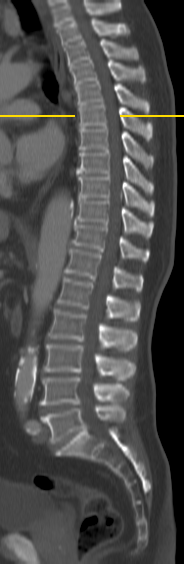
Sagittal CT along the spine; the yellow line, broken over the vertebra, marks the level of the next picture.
The slice is at T6.
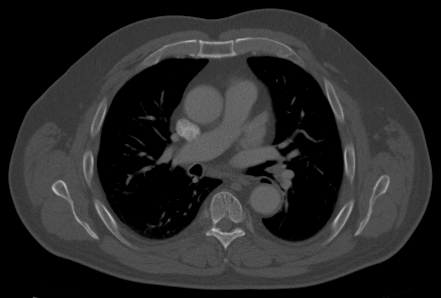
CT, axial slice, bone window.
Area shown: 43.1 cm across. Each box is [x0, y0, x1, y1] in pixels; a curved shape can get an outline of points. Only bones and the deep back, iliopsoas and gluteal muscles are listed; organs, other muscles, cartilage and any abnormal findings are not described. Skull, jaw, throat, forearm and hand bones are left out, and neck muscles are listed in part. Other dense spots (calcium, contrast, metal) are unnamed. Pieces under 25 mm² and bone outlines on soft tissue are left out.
Structures:
T6 vertebra: [204, 192, 244, 248]
Left 4th rib: [325, 81, 343, 121]
Left 5th rib: [344, 145, 353, 181]
Left 6th rib: outline 351,201 352,208 340,231 325,243 333,231 331,227 334,219 344,208 344,205
Left 7th rib: [246, 221, 252, 230]
Right 4th rib: [91, 101, 106, 135]
Right 5th rib: [83, 152, 92, 184]
Right 6th rib: outline 96,201 101,202 109,212 115,221 119,235 129,242 130,246 123,243 105,225 97,212
Sternum: [197, 40, 236, 57]
Left scapula: outline 382,175 387,175 389,178 387,189 376,198 368,221 356,233 367,215 374,185
Right scapula: outline 57,180 65,183 76,215 88,225 96,238 76,220 68,201 52,190 52,184
Left deep back muscles: [230, 239, 270, 266]
Right deep back muscles: [180, 238, 221, 266]